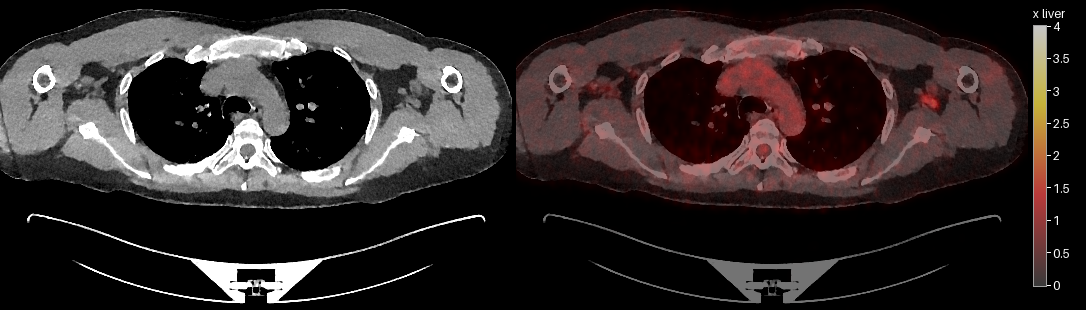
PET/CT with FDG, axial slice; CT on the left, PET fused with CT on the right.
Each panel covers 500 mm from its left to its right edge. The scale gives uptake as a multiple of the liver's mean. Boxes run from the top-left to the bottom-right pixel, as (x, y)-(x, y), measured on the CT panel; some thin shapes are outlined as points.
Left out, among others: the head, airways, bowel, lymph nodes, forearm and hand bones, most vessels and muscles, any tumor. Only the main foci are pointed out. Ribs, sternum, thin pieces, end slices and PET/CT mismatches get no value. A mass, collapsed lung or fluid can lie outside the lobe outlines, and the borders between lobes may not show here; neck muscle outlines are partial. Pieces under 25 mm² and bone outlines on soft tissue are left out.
Chest.
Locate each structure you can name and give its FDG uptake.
[{"structure": "left lower lobe", "location": "(272, 129)-(347, 171)", "uptake": "mean uptake 0.3 times the liver's"}, {"structure": "left upper lobe", "location": "(273, 50)-(370, 151)", "uptake": "mean uptake 0.2 times the liver's"}, {"structure": "right upper lobe", "location": "(127, 57)-(232, 163)", "uptake": "mean uptake 0.3 times the liver's"}, {"structure": "aorta", "location": "(226, 66)-(289, 135)", "uptake": "mean uptake 0.9 times the liver's"}, {"structure": "left deep back muscles", "location": "(249, 170)-(285, 189)", "uptake": "mean uptake 0.4 times the liver's"}, {"structure": "right deep back muscles", "location": "(204, 167)-(240, 187)", "uptake": "mean uptake 0.4 times the liver's"}, {"structure": "left humerus", "location": "(442, 66)-(463, 92)", "uptake": "mean uptake 0.2 times the liver's"}, {"structure": "right humerus", "location": "(32, 64)-(54, 92)", "uptake": "mean uptake 0.3 times the liver's"}, {"structure": "left scapula", "location": "outline (404, 127) (415, 132) (412, 142) (394, 146) (377, 168) (358, 180) (347, 183) (348, 179) (363, 175) (374, 166) (398, 138) (399, 132)"}, {"structure": "right scapula", "location": "outline (87, 123) (94, 124) (99, 134) (124, 163) (132, 169) (148, 173) (149, 178) (141, 177) (124, 166) (103, 143) (84, 137) (80, 132) (80, 126)", "uptake": "mean uptake 0.4 times the liver's"}, {"structure": "sternum", "location": "(216, 36)-(282, 57)"}, {"structure": "vertebrae (parts of two levels)", "location": "(238, 120)-(260, 129) and (213, 132)-(275, 174)", "uptake": "mean uptake 0.5 times the liver's"}, {"structure": "right ribs", "location": "(185, 45)-(212, 63) and (146, 51)-(163, 64) and (120, 73)-(131, 92) and (120, 107)-(133, 141) and outline (229, 137) (229, 149) (212, 167) (180, 175) (161, 167) (163, 164) (200, 162) (215, 154)"}, {"structure": "left ribs", "location": "(283, 39)-(306, 56) and (334, 47)-(350, 58) and (366, 78)-(376, 97) and (366, 108)-(377, 141) and (264, 140)-(282, 170) and (306, 165)-(342, 181) and (293, 171)-(306, 178)"}]